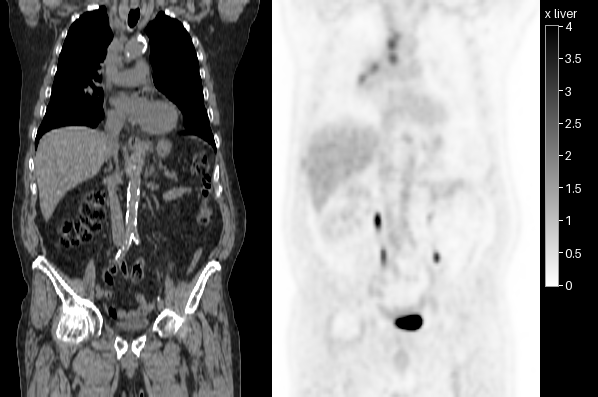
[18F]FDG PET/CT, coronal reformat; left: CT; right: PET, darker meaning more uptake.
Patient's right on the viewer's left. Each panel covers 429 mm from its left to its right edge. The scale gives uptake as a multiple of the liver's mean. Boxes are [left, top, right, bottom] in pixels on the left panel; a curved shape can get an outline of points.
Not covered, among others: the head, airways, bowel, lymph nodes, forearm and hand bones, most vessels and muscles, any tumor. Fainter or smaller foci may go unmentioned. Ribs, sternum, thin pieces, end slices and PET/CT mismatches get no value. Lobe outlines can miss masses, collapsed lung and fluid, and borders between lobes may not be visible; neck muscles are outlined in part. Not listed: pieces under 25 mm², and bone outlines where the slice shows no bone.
The plane lies in the middle of the trunk.
[{"structure": "left adrenal gland", "location": "[146, 166, 154, 177]"}, {"structure": "right adrenal gland", "location": "[105, 163, 111, 171]"}, {"structure": "urinary bladder", "location": "[117, 319, 148, 330]", "uptake": "peak over 4 x liver, where the scale ends"}, {"structure": "liver", "location": "[35, 128, 107, 221]", "uptake": "mean uptake on this slice 1.1 times the whole liver's mean"}, {"structure": "left lower lobe", "location": "[186, 125, 215, 149]"}, {"structure": "right lower lobe", "location": "[35, 106, 102, 146]", "uptake": "mean uptake 0.3 times the liver's"}, {"structure": "right middle lobe", "location": "[49, 78, 102, 108]", "uptake": "mean uptake 0.3 times the liver's"}, {"structure": "left upper lobe", "location": "[146, 13, 208, 127]", "uptake": "mean uptake 0.2 times the liver's"}, {"structure": "right upper lobe", "location": "[55, 6, 111, 80] and [94, 72, 100, 80]", "uptake": "mean uptake 0.2 times the liver's"}, {"structure": "pancreas", "location": "[163, 169, 177, 180]"}, {"structure": "stomach", "location": "[146, 138, 171, 158]", "uptake": "mean uptake 0.8 times the liver's"}, {"structure": "left thyroid lobe", "location": "[141, 3, 145, 15]"}, {"structure": "right thyroid lobe", "location": "[119, 0, 128, 21]"}, {"structure": "myocardium", "location": "outline 152,100 169,100 177,109 178,124 168,133 149,133 148,130 142,130 141,125 146,125 147,128 166,128 167,125 171,124 171,109 167,105 158,105 157,102 152,102"}, {"structure": "left atrium", "location": "[113, 94, 150, 121]", "uptake": "mean uptake 0.8 times the liver's"}, {"structure": "right atrium", "location": "[108, 109, 123, 124]"}, {"structure": "left ventricle", "location": "[142, 103, 171, 127]", "uptake": "mean uptake 0.8 times the liver's"}, {"structure": "aorta", "location": "[125, 163, 139, 233] and [124, 41, 144, 58]", "uptake": "mean uptake 0.9 times the liver's"}, {"structure": "left common iliac artery", "location": "[133, 234, 138, 243]"}, {"structure": "left external iliac artery", "location": "[157, 297, 162, 302]"}, {"structure": "right iliac artery", "location": "[115, 234, 132, 262] and [96, 284, 99, 290]"}, {"structure": "left external iliac vein", "location": "[157, 303, 163, 308]"}, {"structure": "right iliac vein", "location": "[96, 291, 102, 299]"}, {"structure": "right common iliac vein", "location": "[116, 244, 120, 246]"}, {"structure": "inferior vena cava", "location": "[103, 116, 124, 240]", "uptake": "mean uptake 0.9 times the liver's"}, {"structure": "portal and splenic vein", "location": "[158, 166, 162, 168]"}, {"structure": "pulmonary artery", "location": "[114, 63, 148, 83]", "uptake": "mean uptake 0.8 times the liver's"}, {"structure": "left gluteus medius", "location": "[214, 297, 217, 302]"}, {"structure": "right gluteus medius", "location": "[31, 281, 44, 318]", "uptake": "mean uptake 0.4 times the liver's"}, {"structure": "left gluteus minimus", "location": "[202, 278, 215, 312]", "uptake": "mean uptake 0.4 times the liver's"}, {"structure": "right gluteus minimus", "location": "[41, 272, 55, 315]", "uptake": "mean uptake 0.4 times the liver's"}, {"structure": "left iliopsoas", "location": "[165, 272, 200, 312] and [186, 328, 200, 355]", "uptake": "mean uptake 0.4 times the liver's"}, {"structure": "right iliopsoas", "location": "[58, 266, 93, 299] and [61, 347, 70, 365]", "uptake": "mean uptake 0.5 times the liver's"}, {"structure": "left ilium", "location": "outline 209,263 218,263 219,268 212,271 206,278 194,312 185,312 188,300 195,290 202,272", "uptake": "mean uptake 0.4 times the liver's"}, {"structure": "left hip bone around the acetabulum", "location": "[152, 309, 179, 337]", "uptake": "mean uptake 0.4 times the liver's"}, {"structure": "left pubic bone", "location": "[132, 334, 145, 355]", "uptake": "mean uptake 0.6 times the liver's"}, {"structure": "right ilium and acetabulum", "location": "outline 38,256 44,256 55,274 59,275 63,283 67,284 67,287 77,297 80,297 81,300 88,300 89,303 93,303 96,306 102,319 100,333 92,333 89,330 89,325 78,315 66,315 63,312 61,297 56,293 53,281 47,272 42,271 41,268 32,268", "uptake": "mean uptake 0.5 times the liver's"}, {"structure": "right pubic bone", "location": "[114, 338, 126, 358]"}, {"structure": "right femur", "location": "[56, 313, 88, 343]", "uptake": "mean uptake 0.3 times the liver's"}, {"structure": "right ribs", "location": "[88, 6, 97, 12] and [72, 16, 78, 21] and [62, 31, 66, 37] and [56, 47, 61, 55] and [51, 66, 55, 74] and [45, 88, 50, 96] and [40, 106, 45, 115] and [32, 128, 36, 140] and [29, 159, 32, 171] and [31, 184, 34, 190]"}, {"structure": "left ribs", "location": "[165, 9, 173, 18] and [184, 22, 189, 30] and [193, 38, 197, 46] and [197, 53, 202, 58] and [200, 69, 204, 77] and [204, 91, 207, 99] and [207, 109, 212, 121] and [215, 134, 219, 146] and [215, 166, 218, 174]"}]
There is a focus of increased uptake in the chest, near the midline, next to the aorta (peak uptake 2.5 times the liver's mean), at [115, 31, 127, 65]. Focal uptake in the chest, right of the midline, next to the right upper lobe, at [97, 63, 107, 74]: peak uptake 2.0 times the liver's mean. Focal uptake in the right lung field, in or next to the right upper lobe, at [87, 75, 94, 83]: peak uptake 1.9 times the liver's mean.
Further areas of uptake in the abdomen or pelvis: [103, 213, 108, 227], [109, 250, 112, 262] and [162, 253, 167, 262]; brightest of these: peak over 4 x liver, where the scale ends.